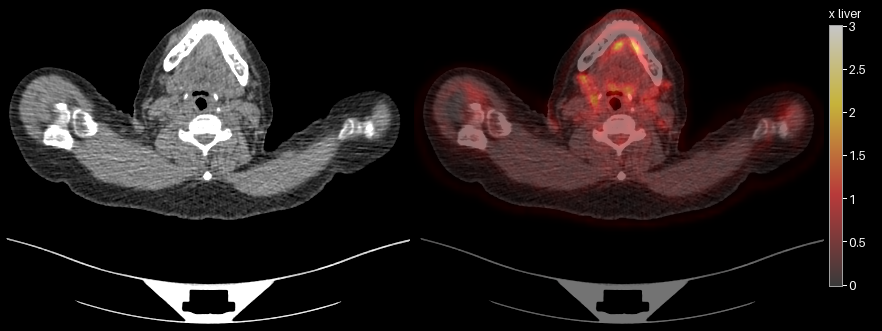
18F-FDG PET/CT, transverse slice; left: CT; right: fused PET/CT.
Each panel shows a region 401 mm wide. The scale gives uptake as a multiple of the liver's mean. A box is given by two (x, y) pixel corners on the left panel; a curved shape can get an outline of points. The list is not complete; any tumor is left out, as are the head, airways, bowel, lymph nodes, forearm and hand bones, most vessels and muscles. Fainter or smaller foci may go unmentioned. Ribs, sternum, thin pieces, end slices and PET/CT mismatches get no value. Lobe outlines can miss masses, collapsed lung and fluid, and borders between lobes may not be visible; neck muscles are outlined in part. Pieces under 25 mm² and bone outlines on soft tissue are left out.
Level of the middle cervical spine.
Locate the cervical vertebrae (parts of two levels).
At (194, 115)-(216, 126) and outline (216, 119) (220, 121) (221, 131) (229, 128) (230, 137) (216, 141) (206, 151) (206, 155) (192, 141) (179, 137) (179, 130) (189, 131) (191, 122) (199, 130) (207, 130).
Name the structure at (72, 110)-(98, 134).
Right clavicle, mean uptake 0.4 times the liver's.
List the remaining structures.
Right scapula: (45, 103)-(72, 150); mean uptake 0.5 times the liver's
Left scapula: (358, 122)-(372, 136)
Right deep back muscles (part): (179, 156)-(192, 166)
Left clavicle: (340, 121)-(353, 134)
Left deep back muscles (part): (214, 155)-(226, 167)
There is a focus of increased uptake at the level of the middle of the neck, over 4 cm in front of the spine, near the midline (peak uptake 2.0 times the liver's mean), at (199, 41)-(209, 50). Focal uptake at the level of the middle of the neck, over 4 cm in front of the spine, at (216, 41)-(225, 53): peak uptake 2.0 times the liver's mean. There is a focus of increased uptake at the level of the middle of the neck, right of the midline, in front of the spine (peak uptake 1.6 times the liver's mean), at (177, 95)-(183, 104). Focal uptake at the level of the middle of the neck, near the midline, in front of the spine, at (210, 87)-(217, 94): peak uptake 1.5 times the liver's mean.